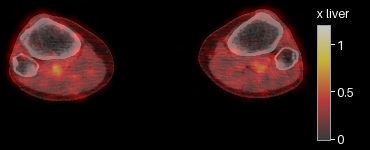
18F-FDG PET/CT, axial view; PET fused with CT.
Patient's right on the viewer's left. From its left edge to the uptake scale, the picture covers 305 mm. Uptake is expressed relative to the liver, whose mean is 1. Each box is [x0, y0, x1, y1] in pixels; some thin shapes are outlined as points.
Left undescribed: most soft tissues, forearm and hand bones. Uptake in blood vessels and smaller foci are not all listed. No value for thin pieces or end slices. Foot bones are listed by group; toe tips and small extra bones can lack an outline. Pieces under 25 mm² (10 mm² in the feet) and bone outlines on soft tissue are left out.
Knee region.
The left fibula is at [275, 48, 297, 70], about 0.1 x liver. Right fibula [13, 54, 38, 76]: about 0.1 x liver. The left tibia is at [227, 12, 283, 56], about 0.1 x liver. Right tibia [20, 18, 80, 59]: about 0.1 x liver.